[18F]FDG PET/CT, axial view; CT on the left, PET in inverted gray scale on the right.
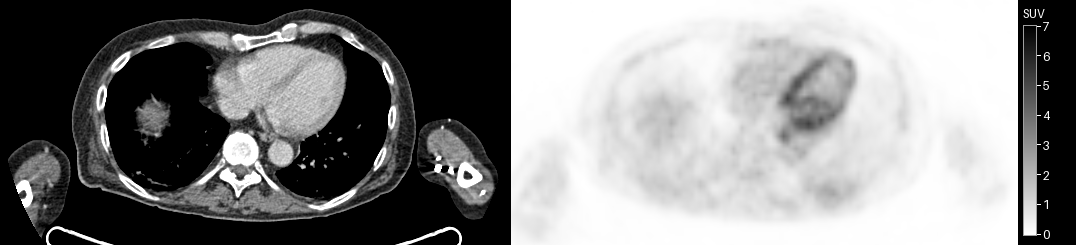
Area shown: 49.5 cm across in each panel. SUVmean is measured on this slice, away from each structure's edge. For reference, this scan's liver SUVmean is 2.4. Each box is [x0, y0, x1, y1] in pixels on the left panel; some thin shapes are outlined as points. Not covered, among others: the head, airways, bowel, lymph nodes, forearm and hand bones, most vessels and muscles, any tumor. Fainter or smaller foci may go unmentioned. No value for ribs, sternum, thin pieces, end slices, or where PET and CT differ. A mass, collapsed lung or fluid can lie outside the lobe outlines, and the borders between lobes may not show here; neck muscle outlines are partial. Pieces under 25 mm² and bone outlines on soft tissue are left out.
The slice passes through the chest.
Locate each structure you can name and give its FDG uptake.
Structures:
Left lower lobe: [277, 99, 388, 198]; SUVmean about 0.9, well below the liver
Right lower lobe: [106, 76, 228, 191]; SUVmean about 0.8, well below the liver
Right middle lobe: [115, 44, 211, 95]; SUVmean about 0.3, well below the liver
Left upper lobe: [334, 38, 390, 118]; SUVmean about 0.4, well below the liver
Myocardium: outline 318,53 339,56 347,65 347,92 336,114 325,126 301,134 291,125 313,121 334,101 340,87 338,65 324,58 312,64 293,86 278,92 273,100 268,97 268,92 292,68; SUVmean about 3.3, above the liver
Left atrium: [261, 102, 290, 126]; SUVmean about 2.7, similar to the liver
Right atrium: [212, 62, 265, 118]; SUVmean about 1.5, below the liver
Left ventricle: [272, 59, 340, 124]; SUVmean about 2.7, similar to the liver
Right ventricle: [238, 44, 320, 92]; SUVmean about 1.6, below the liver
Aorta: [268, 141, 293, 166]; SUVmean about 1.7, below the liver
Left deep back muscles: [243, 187, 288, 211]; SUVmean about 1.1
Right deep back muscles: [191, 182, 231, 206]; SUVmean about 0.9
Left humerus: [457, 162, 481, 187]; SUVmean about 0.3
Right humerus: [16, 180, 32, 206]; SUVmean about 0.7
Sternum: [241, 31, 281, 48]
Vertebrae (parts of two levels): [223, 133, 257, 164] and [221, 170, 234, 175] and [220, 173, 260, 195] and [244, 173, 257, 177]
Right ribs: [149, 36, 171, 47] and [111, 53, 128, 72] and [97, 87, 105, 111] and [101, 125, 108, 152] and [198, 160, 223, 184] and [120, 175, 159, 200]
Left ribs: [343, 35, 364, 49] and [383, 62, 393, 83] and [388, 107, 394, 129] and [374, 148, 385, 171] and [256, 163, 278, 189] and [317, 190, 354, 209]